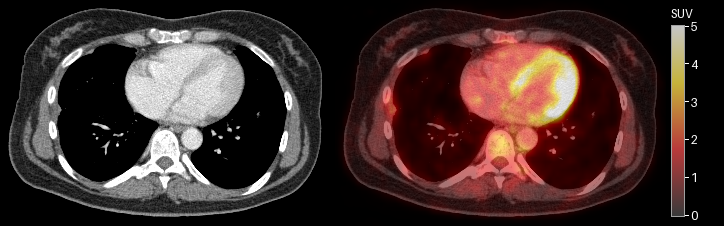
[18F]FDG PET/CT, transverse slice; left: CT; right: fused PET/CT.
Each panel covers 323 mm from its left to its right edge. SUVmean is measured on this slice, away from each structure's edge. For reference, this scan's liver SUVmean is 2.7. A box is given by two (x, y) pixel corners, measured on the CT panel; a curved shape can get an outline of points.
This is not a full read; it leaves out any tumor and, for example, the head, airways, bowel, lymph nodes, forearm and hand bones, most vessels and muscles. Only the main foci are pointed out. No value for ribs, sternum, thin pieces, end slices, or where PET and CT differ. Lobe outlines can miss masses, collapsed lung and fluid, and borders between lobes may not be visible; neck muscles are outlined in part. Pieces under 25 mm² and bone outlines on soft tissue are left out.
The slice passes through the chest.
[{"structure": "left lower lobe", "location": "(192, 80)-(285, 188)", "uptake": "SUVmean about 0.7, well below the liver"}, {"structure": "right lower lobe", "location": "(58, 101)-(157, 180)", "uptake": "SUVmean about 0.7, well below the liver"}, {"structure": "right middle lobe", "location": "(58, 44)-(134, 108)", "uptake": "SUVmean about 0.5, well below the liver"}, {"structure": "left upper lobe", "location": "(236, 47)-(275, 102)", "uptake": "SUVmean about 0.4, well below the liver"}, {"structure": "myocardium", "location": "outline (222, 52) (232, 53) (243, 63) (246, 83) (232, 111) (218, 119) (207, 119) (204, 115) (223, 107) (235, 94) (238, 86) (235, 64) (228, 59) (219, 60) (186, 89) (183, 97) (179, 94) (179, 86) (193, 67)", "uptake": "SUVmean about 4.2, above the liver"}, {"structure": "left atrium", "location": "(173, 98)-(201, 119)", "uptake": "SUVmean about 2.2, below the liver"}, {"structure": "right atrium", "location": "(125, 66)-(177, 117)", "uptake": "SUVmean about 1.8, below the liver"}, {"structure": "left ventricle", "location": "(184, 60)-(237, 114)", "uptake": "SUVmean about 3.0, similar to the liver"}, {"structure": "right ventricle", "location": "(147, 43)-(223, 88)", "uptake": "SUVmean about 2.0, below the liver"}, {"structure": "aorta", "location": "(181, 127)-(201, 149)", "uptake": "SUVmean about 2.1, below the liver"}, {"structure": "left deep back muscles", "location": "(169, 177)-(214, 199)", "uptake": "SUVmean about 0.9"}, {"structure": "right deep back muscles", "location": "(119, 175)-(160, 196)", "uptake": "SUVmean about 1.1"}, {"structure": "sternum", "location": "(157, 32)-(181, 42)"}, {"structure": "vertebrae (parts of two levels)", "location": "(136, 130)-(189, 179) and (161, 177)-(168, 186)", "uptake": "SUVmean about 2.9"}, {"structure": "right ribs", "location": "(62, 49)-(81, 65) and (48, 86)-(54, 102) and (50, 121)-(55, 137) and (59, 155)-(74, 177) and (104, 164)-(140, 186)"}, {"structure": "left ribs", "location": "(250, 44)-(272, 65) and (284, 92)-(291, 108) and (279, 130)-(286, 149) and (181, 155)-(209, 183) and (244, 172)-(269, 194)"}]